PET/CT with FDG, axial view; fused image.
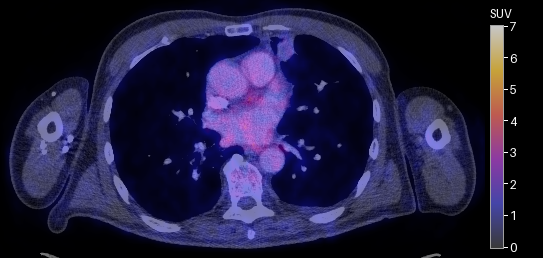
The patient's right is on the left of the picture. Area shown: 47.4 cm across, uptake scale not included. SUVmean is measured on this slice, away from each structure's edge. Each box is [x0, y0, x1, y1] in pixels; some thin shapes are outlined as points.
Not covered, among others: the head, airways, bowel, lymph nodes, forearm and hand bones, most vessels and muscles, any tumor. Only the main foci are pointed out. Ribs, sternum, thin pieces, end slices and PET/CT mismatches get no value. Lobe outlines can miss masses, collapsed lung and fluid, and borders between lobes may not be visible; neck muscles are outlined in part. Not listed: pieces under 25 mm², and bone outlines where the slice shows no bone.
Thoracic level.
On this slice:
- Left lower lobe: [273, 120, 372, 205]; SUVmean about 0.6
- Right lower lobe: [111, 131, 241, 220]; SUVmean about 0.5
- Right middle lobe: [111, 75, 204, 136]; SUVmean about 0.4
- Left upper lobe: [279, 35, 372, 130] and [271, 38, 281, 51]; SUVmean about 0.5
- Right upper lobe: [116, 37, 258, 94]; SUVmean about 0.5
- Left atrium: [219, 103, 278, 142]; SUVmean about 2.1
- Aorta: [208, 61, 245, 97] and [260, 148, 284, 173]; SUVmean about 2.0
- Pulmonary artery: [245, 54, 273, 83]; SUVmean about 2.1
- Left deep back muscles: [256, 217, 299, 236]; SUVmean about 1.1
- Right deep back muscles: [199, 220, 244, 237]; SUVmean about 1.0
- Left humerus: [426, 119, 449, 149]; SUVmean about 0.9
- Right humerus: [38, 112, 62, 149]; SUVmean about 0.8
- Sternum: [224, 24, 252, 35]
- Vertebrae (parts of two levels): [223, 154, 273, 222] and [248, 229, 253, 237]; SUVmean about 1.7
- Right ribs: [129, 51, 148, 68] and [103, 98, 111, 122] and [105, 143, 113, 163] and [114, 177, 128, 204] and [143, 217, 179, 231]
- Left ribs: [340, 48, 361, 73] and [373, 101, 379, 122] and [370, 140, 376, 159] and [354, 172, 369, 197] and [309, 208, 342, 222]